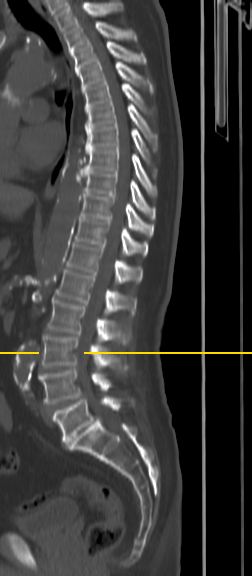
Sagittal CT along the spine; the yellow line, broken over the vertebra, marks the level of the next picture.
Level: L3.
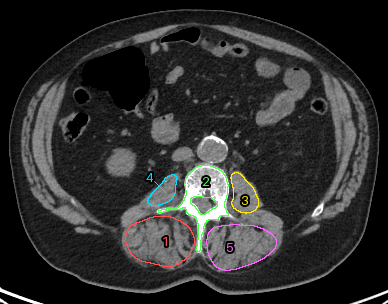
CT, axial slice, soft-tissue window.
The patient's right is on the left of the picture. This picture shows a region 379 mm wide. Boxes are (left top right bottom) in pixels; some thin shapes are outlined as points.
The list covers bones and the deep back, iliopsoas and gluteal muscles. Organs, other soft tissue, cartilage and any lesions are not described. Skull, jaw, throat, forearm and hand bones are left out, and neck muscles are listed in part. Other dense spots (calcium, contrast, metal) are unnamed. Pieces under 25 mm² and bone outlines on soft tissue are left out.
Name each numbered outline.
1: right paraspinal muscles
2: L3
3: left psoas muscle
4: right psoas muscle
5: left paraspinal muscles
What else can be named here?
Left rib 12: (313 204 322 215)